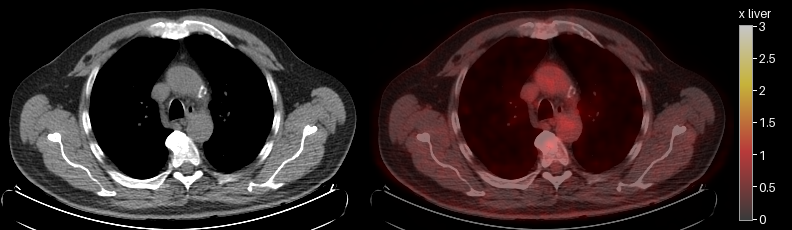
FDG PET/CT, axial slice; CT on the left, PET fused with CT on the right.
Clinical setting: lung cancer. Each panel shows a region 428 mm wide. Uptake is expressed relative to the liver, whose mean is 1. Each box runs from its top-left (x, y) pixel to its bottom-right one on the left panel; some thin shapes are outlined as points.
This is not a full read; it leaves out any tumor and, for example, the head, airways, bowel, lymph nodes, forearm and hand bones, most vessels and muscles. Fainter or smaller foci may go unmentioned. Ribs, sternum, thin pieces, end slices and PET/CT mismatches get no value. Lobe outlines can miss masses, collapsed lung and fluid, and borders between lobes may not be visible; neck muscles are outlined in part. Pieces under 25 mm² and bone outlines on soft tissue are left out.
Thoracic level.
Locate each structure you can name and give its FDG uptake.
Outlined structures:
Left lower lobe: (204, 138) to (255, 171); mean uptake 0.3 times the liver's
Right lower lobe: (122, 147) to (167, 178)
Left upper lobe: (186, 36) to (272, 154); mean uptake 0.3 times the liver's
Right upper lobe: (90, 38) to (177, 169); mean uptake 0.3 times the liver's
Aorta: (166, 65) to (200, 94) and (187, 114) to (213, 141); mean uptake 0.8 times the liver's
Left deep back muscles: (191, 178) to (217, 196); mean uptake 0.3 times the liver's
Right deep back muscles: (157, 180) to (183, 200); mean uptake 0.3 times the liver's
Left scapula: outline (306, 126) (314, 126) (316, 129) (304, 138) (301, 151) (286, 162) (275, 175) (274, 181) (280, 185) (277, 187) (256, 185) (249, 189) (251, 182) (256, 184) (265, 182) (284, 161) (298, 151)
Right scapula: outline (55, 132) (60, 135) (65, 156) (71, 162) (87, 169) (103, 188) (113, 191) (114, 194) (100, 194) (98, 184) (88, 173) (84, 169) (72, 165) (64, 158) (60, 144) (48, 137) (49, 134)
Sternum: (161, 22) to (188, 38)
Vertebra: (168, 134) to (199, 167) and (174, 171) to (202, 188); mean uptake 0.7 times the liver's
Right ribs: (86, 67) to (97, 94) and (83, 112) to (90, 133) and (91, 144) to (103, 161) and outline (170, 163) (172, 170) (154, 188) (126, 186) (111, 174) (146, 180) (166, 171)
Left ribs: (221, 35) to (232, 46) and (267, 76) to (275, 101) and (273, 114) to (279, 132) and (259, 143) to (271, 160) and (221, 177) to (231, 181)